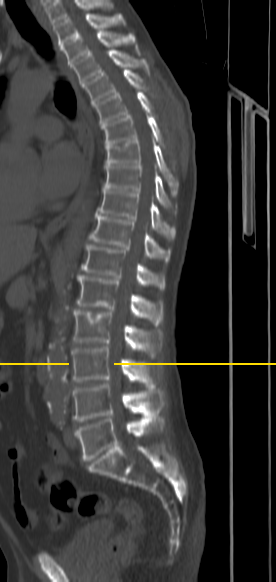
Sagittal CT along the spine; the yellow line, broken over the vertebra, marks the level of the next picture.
Level: L3.
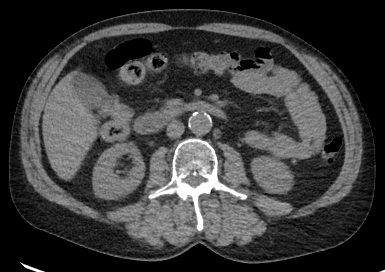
Transverse CT slice, soft-tissue window.
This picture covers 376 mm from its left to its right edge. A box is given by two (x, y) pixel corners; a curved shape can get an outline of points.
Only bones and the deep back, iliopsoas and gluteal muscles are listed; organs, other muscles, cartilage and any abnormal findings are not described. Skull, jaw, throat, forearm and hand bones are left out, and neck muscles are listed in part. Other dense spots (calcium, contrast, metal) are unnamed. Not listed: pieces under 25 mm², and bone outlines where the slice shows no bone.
On this slice:
- L3: outline (190, 139) (206, 142) (213, 149) (217, 180) (245, 196) (241, 198) (214, 188) (199, 193) (196, 203) (202, 219) (200, 229) (190, 194) (166, 192) (149, 197) (170, 182) (175, 150)
- Left paraspinal muscles: (203, 196)-(260, 243)
- Right paraspinal muscles: (129, 199)-(194, 244)
- Left psoas muscle: (222, 146)-(246, 185)
- Right psoas muscle: (149, 149)-(165, 185)